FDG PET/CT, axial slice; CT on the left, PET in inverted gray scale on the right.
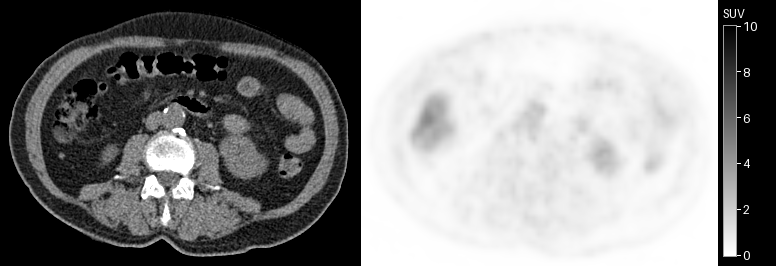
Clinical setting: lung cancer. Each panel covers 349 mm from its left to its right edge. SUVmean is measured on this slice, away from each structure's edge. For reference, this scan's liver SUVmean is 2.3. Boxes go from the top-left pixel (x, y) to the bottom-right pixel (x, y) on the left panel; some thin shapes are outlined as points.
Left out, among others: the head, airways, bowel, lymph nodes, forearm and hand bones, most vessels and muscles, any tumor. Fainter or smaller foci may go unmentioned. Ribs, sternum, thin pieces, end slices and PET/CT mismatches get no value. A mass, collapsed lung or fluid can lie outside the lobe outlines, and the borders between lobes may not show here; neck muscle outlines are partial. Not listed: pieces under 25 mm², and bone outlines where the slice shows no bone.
Abdominal level.
Outlined structures:
Left kidney: (220, 135) to (265, 178); mean SUV 2.1, similar to the liver
Right kidney: (101, 146) to (116, 161)
Aorta: (162, 102) to (185, 128); mean SUV 1.9, below the liver
IVC: (146, 112) to (162, 129); mean SUV 1.2, below the liver
Left paraspinal muscles: (174, 193) to (236, 237); mean SUV 0.8
Right paraspinal muscles: (94, 187) to (157, 232); mean SUV 0.7
Left psoas muscle: (197, 142) to (219, 182); mean SUV 0.9
Right psoas muscle: (118, 135) to (145, 172); mean SUV 0.9
Vertebrae (parts of two levels): (146, 135) to (194, 198) and (142, 175) to (156, 197) and (149, 184) to (162, 197) and (172, 186) to (187, 197) and (163, 206) to (170, 222)
Further areas of uptake in the abdomen or pelvis: (61, 112) to (72, 125); SUV up to 4.5 here.